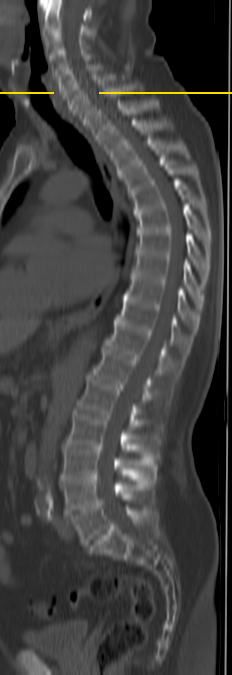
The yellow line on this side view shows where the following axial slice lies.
The line crosses the C6 vertebral body.
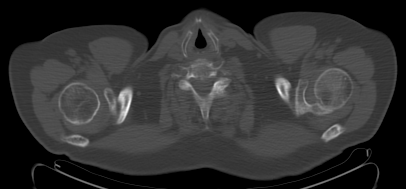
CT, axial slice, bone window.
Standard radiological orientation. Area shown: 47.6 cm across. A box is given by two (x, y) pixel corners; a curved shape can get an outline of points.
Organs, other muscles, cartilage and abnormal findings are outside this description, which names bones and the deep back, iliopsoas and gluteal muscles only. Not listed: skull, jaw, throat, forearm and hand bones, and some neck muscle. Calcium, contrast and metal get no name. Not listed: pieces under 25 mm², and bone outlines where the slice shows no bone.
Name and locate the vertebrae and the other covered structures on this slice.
Labeled structures:
- Part of C5: (196, 59)-(204, 62)
- C6 vertebra: (182, 62)-(228, 79) and (172, 74)-(180, 77)
- Part of C7: outline (223, 78) (230, 80) (224, 88) (225, 94) (212, 100) (205, 121) (194, 94) (180, 82) (185, 80) (199, 96) (205, 97) (213, 84)
- Left clavicle: (276, 77)-(293, 108)
- Right clavicle: (113, 88)-(131, 125)
- Left humerus: (314, 68)-(352, 112)
- Right humerus: (59, 82)-(100, 125)
- Left scapula: (293, 82)-(329, 114) and (322, 124)-(344, 140)
- Right scapula: (104, 89)-(117, 120) and (62, 134)-(88, 146)
- Left deep back muscles (part): (212, 99)-(236, 128)
- Right deep back muscles (part): (171, 96)-(196, 126)